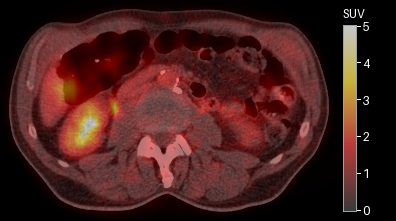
18F-FDG PET/CT, transverse slice; fused image.
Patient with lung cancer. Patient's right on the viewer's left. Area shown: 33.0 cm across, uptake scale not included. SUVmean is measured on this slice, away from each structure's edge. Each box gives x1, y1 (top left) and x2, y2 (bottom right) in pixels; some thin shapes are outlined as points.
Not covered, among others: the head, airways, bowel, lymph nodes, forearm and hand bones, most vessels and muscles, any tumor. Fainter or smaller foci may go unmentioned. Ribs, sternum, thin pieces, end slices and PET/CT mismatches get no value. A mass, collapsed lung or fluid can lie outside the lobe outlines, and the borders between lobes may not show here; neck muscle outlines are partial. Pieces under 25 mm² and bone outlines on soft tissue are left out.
Abdominal level.
Left kidney: x1=233 y1=120 x2=259 y2=145. Right kidney, x1=59 y1=101 x2=107 y2=154, SUVmean about 2.7, above the liver. Liver, x1=40 y1=67 x2=65 y2=125, SUVmean about 1.7. Aorta, x1=157 y1=70 x2=178 y2=88, SUVmean about 1.6, similar to the liver. Left deep back muscles x1=174 y1=153 x2=244 y2=197: SUVmean about 0.7. Right deep back muscles, x1=88 y1=156 x2=156 y2=197, SUVmean about 0.7. Left psoas, x1=193 y1=107 x2=219 y2=145, SUVmean about 0.8. Right psoas, x1=109 y1=103 x2=133 y2=143, SUVmean about 0.9. Vertebrae (parts of two levels), x1=174 y1=87 x2=181 y2=92 and x1=176 y1=135 x2=190 y2=154 and x1=137 y1=136 x2=150 y2=154 and outline 149,143 158,147 162,155 174,143 181,149 182,154 177,154 167,164 168,171 172,173 168,186 163,182 156,158 145,155, SUVmean about 1.3. Right ribs at x1=29 y1=124 x2=35 y2=137 and x1=59 y1=160 x2=67 y2=165. Left ribs: x1=300 y1=121 x2=309 y2=135 and x1=271 y1=153 x2=281 y2=162.
On PET there is increased uptake at x1=80 y1=117 x2=96 y2=140, in or next to the right kidney (peak over SUV 5, where the scale ends).